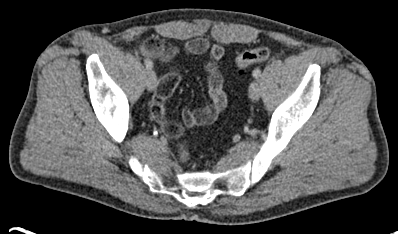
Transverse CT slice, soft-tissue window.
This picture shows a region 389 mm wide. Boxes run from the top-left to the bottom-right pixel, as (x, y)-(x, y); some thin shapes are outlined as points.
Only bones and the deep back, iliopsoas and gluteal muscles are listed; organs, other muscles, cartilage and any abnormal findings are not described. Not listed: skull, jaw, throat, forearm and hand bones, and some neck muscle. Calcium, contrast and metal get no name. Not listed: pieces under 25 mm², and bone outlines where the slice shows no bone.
The slice passes through the pelvis.
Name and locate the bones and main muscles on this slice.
Left iliac bone: outline (311, 64) (319, 67) (318, 98) (312, 114) (273, 156) (261, 177) (253, 181) (253, 161) (267, 141) (274, 110) (296, 91). Right iliac bone at (86, 55)-(129, 141) and (130, 158)-(141, 172). Sacrum: (142, 164)-(250, 206). The left paraspinal muscles are at (219, 199)-(229, 206). The left gluteus maximus is at (243, 152)-(372, 209). The right gluteus maximus is at outline (34, 136) (65, 150) (115, 165) (146, 187) (150, 203) (133, 203) (84, 181) (36, 171) (26, 163) (25, 157) (26, 148). The left gluteus medius is at (288, 79)-(367, 160). The right gluteus medius is at (33, 67)-(84, 146). Left gluteus minimus: outline (331, 73) (341, 73) (349, 80) (324, 120) (300, 134) (299, 128) (313, 114) (324, 95) (325, 81). Right gluteus minimus at outline (66, 59) (73, 59) (78, 65) (82, 94) (101, 124) (102, 132) (82, 121) (71, 106) (63, 80). Left iliopsoas muscle: (259, 47)-(329, 104). The right iliopsoas muscle is at (80, 36)-(144, 95).